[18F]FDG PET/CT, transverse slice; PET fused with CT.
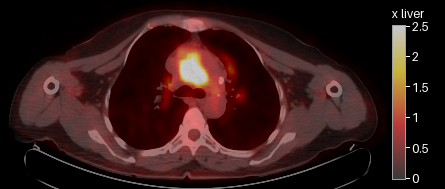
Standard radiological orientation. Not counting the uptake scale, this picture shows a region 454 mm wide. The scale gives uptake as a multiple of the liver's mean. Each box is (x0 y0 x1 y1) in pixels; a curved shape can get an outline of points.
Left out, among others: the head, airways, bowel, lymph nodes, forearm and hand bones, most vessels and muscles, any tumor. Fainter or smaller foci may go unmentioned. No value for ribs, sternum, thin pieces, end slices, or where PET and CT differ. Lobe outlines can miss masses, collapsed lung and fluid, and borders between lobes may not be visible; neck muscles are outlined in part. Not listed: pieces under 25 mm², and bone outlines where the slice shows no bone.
The slice passes through the chest.
[{"structure": "left lower lobe", "location": "(207 119 273 149)", "uptake": "mean uptake 0.3 times the liver's"}, {"structure": "right lower lobe", "location": "outline 183,112 176,133 163,145 145,149 124,140 131,135 164,128"}, {"structure": "left upper lobe", "location": "(200 30 278 127)", "uptake": "mean uptake 0.3 times the liver's"}, {"structure": "right upper lobe", "location": "(109 28 188 138)", "uptake": "mean uptake 0.3 times the liver's"}, {"structure": "aorta", "location": "(192 51 226 118)", "uptake": "mean uptake 0.7 times the liver's"}, {"structure": "left deep back muscles", "location": "(197 147 218 162)", "uptake": "mean uptake 0.3 times the liver's"}, {"structure": "right deep back muscles", "location": "(168 147 190 161)"}, {"structure": "left humerus", "location": "(326 81 341 96)"}, {"structure": "right humerus", "location": "(44 77 58 93)"}, {"structure": "left scapula", "location": "(251 132 294 163)"}, {"structure": "right scapula", "location": "(89 130 133 161)"}, {"structure": "sternum", "location": "(180 18 204 31)"}, {"structure": "vertebrae (parts of two levels)", "location": "(185 108 202 118) and outline 192,111 196,118 202,119 203,133 215,145 216,151 203,144 184,144 172,152 169,151 173,143 182,136 184,118 and (189 145 197 153)"}, {"structure": "right ribs", "location": "(124 26 148 62) and (105 90 109 106) and (105 117 112 132) and (175 127 181 138) and (116 138 125 148) and (142 143 170 155)"}, {"structure": "left ribs", "location": "(249 43 262 63) and (275 82 282 99) and (280 107 284 121) and outline 206,127 214,141 223,148 233,151 250,151 250,155 238,156 223,152 208,138 205,133 and (267 130 277 143)"}]
Focal uptake in the chest, near the midline, next to the aorta, at (179 52 206 86): peak over 2.5 x liver, where the scale ends.